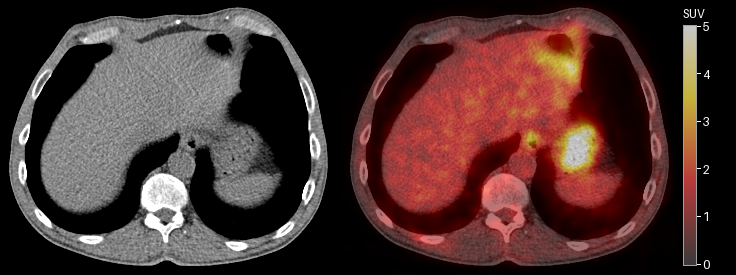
PET/CT with FDG, axial view; CT on the left, PET fused with CT on the right.
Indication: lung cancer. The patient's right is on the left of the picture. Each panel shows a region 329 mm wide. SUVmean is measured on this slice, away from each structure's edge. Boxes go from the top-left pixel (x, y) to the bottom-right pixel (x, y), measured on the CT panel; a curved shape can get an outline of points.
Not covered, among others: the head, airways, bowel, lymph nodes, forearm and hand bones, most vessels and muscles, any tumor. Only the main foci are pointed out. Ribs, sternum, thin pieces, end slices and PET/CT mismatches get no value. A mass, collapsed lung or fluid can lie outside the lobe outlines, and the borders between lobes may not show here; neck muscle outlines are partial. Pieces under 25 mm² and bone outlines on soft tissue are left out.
Lower chest and upper abdomen.
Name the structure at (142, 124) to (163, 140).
Inferior vena cava, SUVmean about 1.6.
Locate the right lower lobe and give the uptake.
Outline (70, 68) (83, 68) (86, 72) (58, 105) (37, 153) (38, 183) (47, 200) (59, 212) (91, 216) (109, 209) (129, 184) (136, 159) (158, 145) (170, 147) (165, 151) (166, 158) (142, 176) (136, 188) (138, 204) (132, 217) (111, 231) (79, 232) (62, 228) (39, 208) (28, 187) (25, 145) (32, 129) (36, 101) (48, 79); SUVmean about 0.5.
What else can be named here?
Right deep back muscles: (107, 227) to (160, 255); SUVmean about 0.6
Left lower lobe: (190, 81) to (309, 238); SUVmean about 0.4
Right ribs: (33, 73) to (47, 97) and (19, 124) to (29, 143) and (19, 161) to (26, 183) and (35, 207) to (51, 226) and (79, 236) to (101, 243)
Left ribs: (299, 78) to (312, 112) and (310, 133) to (318, 157) and (302, 179) to (314, 203) and (275, 221) to (294, 237) and (227, 242) to (248, 249)
Stomach: (215, 125) to (260, 177) and (202, 33) to (234, 67); SUVmean about 4.3; in or next to it: peak over SUV 5, where the scale ends
Liver: (41, 31) to (235, 211); SUVmean about 1.7
Left deep back muscles: (170, 229) to (224, 258); SUVmean about 0.7
Left upper lobe: (243, 36) to (295, 84); SUVmean about 0.3
Aorta: (167, 150) to (195, 177); SUVmean about 1.4
Vertebrae (parts of two levels): (141, 173) to (186, 221) and (145, 222) to (180, 241)
Spleen: (218, 175) to (278, 203); SUVmean about 1.7
Right middle lobe: (53, 45) to (106, 74)